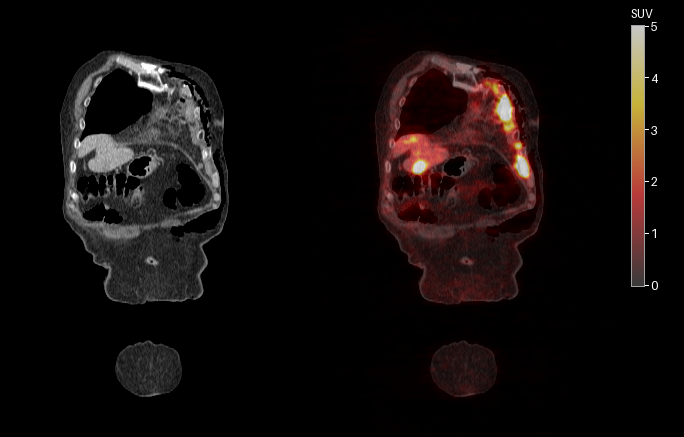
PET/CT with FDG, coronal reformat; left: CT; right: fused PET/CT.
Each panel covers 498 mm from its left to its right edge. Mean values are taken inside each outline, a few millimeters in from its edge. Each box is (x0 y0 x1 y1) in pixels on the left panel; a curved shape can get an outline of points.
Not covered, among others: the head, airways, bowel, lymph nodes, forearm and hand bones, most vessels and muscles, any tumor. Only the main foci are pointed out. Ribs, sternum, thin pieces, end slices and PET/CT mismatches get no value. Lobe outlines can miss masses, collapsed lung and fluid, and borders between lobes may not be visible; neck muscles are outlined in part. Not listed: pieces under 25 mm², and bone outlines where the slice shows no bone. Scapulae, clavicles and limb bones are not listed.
The plane lies in the front part of the trunk.
The liver is at (78 133 133 172), SUVmean about 1.8. Right middle lobe (82 99 148 136): SUVmean about 0.3. Right upper lobe, (92 71 151 104), SUVmean about 0.3. Stomach (127 156 156 177): SUVmean about 0.1. Sternum: (138 64 163 91). Right ribs: (84 98 89 104) and (80 120 83 128) and (74 139 79 147) and (70 161 74 172) and (70 193 74 198). Left rib: (204 150 210 157).
There is a focus of increased uptake in the lower chest or upper abdomen, left of the midline (peak over SUV 5, where the scale ends), at (181 94 195 121). Focal uptake in the lower chest or upper abdomen, left of the midline, at (200 156 212 175): peak over SUV 5, where the scale ends. A focus of increased uptake lies in the lower chest or upper abdomen, left of the midline, at (201 144 205 147); peak SUV 4.9 in this picture. There is a focus of increased uptake in the lower chest or upper abdomen, left of the midline (peak SUV 4.2 in this picture), at (191 126 195 128). There is a focus of increased uptake in the chest, left of the midline (peak SUV 3.9 in this picture), at (177 84 182 93).
There is increased uptake at (98 161 110 173) (peak over SUV 5, where the scale ends).